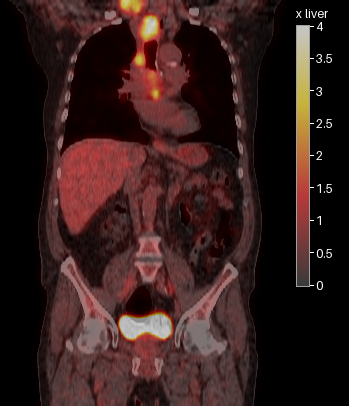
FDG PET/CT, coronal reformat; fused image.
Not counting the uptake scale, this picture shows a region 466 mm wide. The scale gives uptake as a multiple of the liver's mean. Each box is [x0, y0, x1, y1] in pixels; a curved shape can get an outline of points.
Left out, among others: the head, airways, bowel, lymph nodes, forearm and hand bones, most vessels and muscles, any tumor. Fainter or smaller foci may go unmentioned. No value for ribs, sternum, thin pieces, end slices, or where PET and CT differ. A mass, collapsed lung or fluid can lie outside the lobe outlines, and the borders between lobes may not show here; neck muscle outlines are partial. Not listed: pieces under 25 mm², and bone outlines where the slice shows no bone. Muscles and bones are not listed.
The plane lies in the middle of the trunk.
Anatomy and uptake:
- Urinary bladder: [119, 319, 168, 339]; peak over 4 x liver, where the scale ends
- Liver: [59, 141, 127, 233] and [136, 147, 145, 165]; mean uptake on this slice 1.0 times the whole liver's mean
- Left lower lobe: [183, 119, 238, 155]; mean uptake 0.1 times the liver's
- Right lower lobe: [61, 103, 148, 152]; mean uptake 0.2 times the liver's
- Right middle lobe: [70, 81, 129, 115]; mean uptake 0.2 times the liver's
- Left upper lobe: [174, 22, 234, 130]; mean uptake 0.2 times the liver's
- Right upper lobe: [72, 22, 135, 86]; mean uptake 0.2 times the liver's
- Pancreas: [168, 162, 187, 180]; mean uptake 0.5 times the liver's
- Stomach: [161, 144, 206, 168]; mean uptake 0.8 times the liver's
- Left thyroid lobe: [165, 6, 173, 27]
- Myocardium: [171, 109, 199, 136]; mean uptake 0.3 times the liver's
- Left atrium: [137, 94, 179, 127]; mean uptake 0.7 times the liver's
- Left ventricle: [174, 116, 187, 127]
- Aorta: [142, 181, 156, 227] and [160, 47, 180, 61]; mean uptake 0.7 times the liver's
- Left iliac artery: [158, 287, 166, 293] and [175, 303, 179, 308]
- Right iliac artery: [123, 287, 127, 296]
- Left iliac vein: [156, 272, 164, 286]
- Left external iliac vein: [174, 309, 179, 318]
- Right iliac vein: [124, 265, 135, 289] and [117, 290, 124, 302]
- Inferior vena cava: [124, 144, 139, 230]
- Portal and splenic vein: [168, 172, 173, 177]
- Pulmonary artery: [127, 75, 146, 90] and [166, 69, 180, 83]; mean uptake 0.7 times the liver's
A focus of increased uptake lies in the chest, near the midline, at [139, 16, 160, 43]; peak over 4 x liver, where the scale ends. A focus of increased uptake lies in the lower neck, right of the midline, at [119, 0, 143, 15]; peak uptake 3.3 times the liver's mean. There is a focus of increased uptake in the chest, right of the midline, next to the right upper lobe (peak uptake 3.2 times the liver's mean), at [133, 50, 145, 68]. A focus of increased uptake lies in the chest, near the midline, next to the left atrium, at [144, 72, 161, 99]; peak uptake 2.8 times the liver's mean.